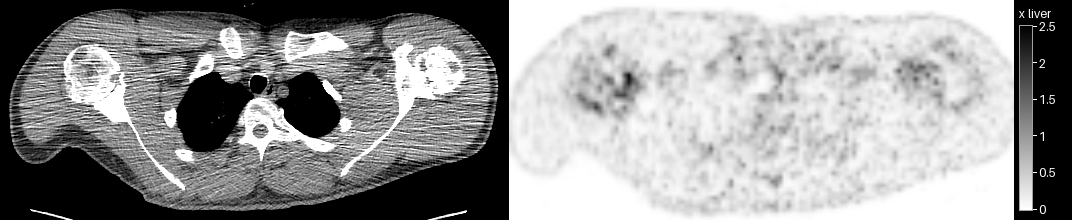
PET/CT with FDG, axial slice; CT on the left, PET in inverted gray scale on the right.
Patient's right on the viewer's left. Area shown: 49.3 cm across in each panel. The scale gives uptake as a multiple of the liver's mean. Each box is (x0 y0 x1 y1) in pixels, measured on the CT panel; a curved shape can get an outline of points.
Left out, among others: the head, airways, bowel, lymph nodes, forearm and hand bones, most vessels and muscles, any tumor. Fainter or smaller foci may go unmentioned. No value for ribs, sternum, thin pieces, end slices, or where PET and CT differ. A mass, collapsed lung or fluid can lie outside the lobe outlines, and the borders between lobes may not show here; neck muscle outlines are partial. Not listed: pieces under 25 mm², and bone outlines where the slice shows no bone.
Thoracic level.
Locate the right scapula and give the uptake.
Outline 121,72 125,84 123,104 141,142 183,188 164,175 126,125 114,123 93,106 113,90; about 0.8 x liver away from the focus.
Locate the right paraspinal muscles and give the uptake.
At (225 145 258 178); about 0.4 x liver.
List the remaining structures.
Upper lobe of the left lung: (278 72 336 133); about 0.3 x liver
Vertebrae (parts of two levels): (250 98 276 114) and outline 247,110 267,116 273,128 287,133 290,140 273,138 268,141 261,158 256,146 239,141 247,134
Left humerus: (412 44 464 95); about 0.5 x liver
Right clavicle: (217 29 242 58); about 0.7 x liver
Left ribs: (324 81 340 98) and outline 279,111 284,120 298,132 311,139 329,142 333,145 332,148 316,151 301,139 294,139 288,130 276,123 275,116 and (341 118 350 131)
Left scapula: outline 405,43 411,45 407,58 417,79 434,98 417,98 388,134 361,155 389,129 397,115 393,54 and (342 159 354 174); about 0.7 x liver
Left paraspinal muscles: (267 142 300 172); about 0.3 x liver
Upper lobe of the right lung: (180 74 253 149); about 0.2 x liver
Right ribs: (190 55 213 80) and (165 109 175 126) and (176 150 192 160)
Left clavicle: (283 32 348 61); about 0.5 x liver
Right humerus: (64 45 120 103); about 0.6 x liver
Focal uptake at the edge of the right scapula, at (118 74 121 83): up to 2.3 x liver. A focus of increased uptake lies in the right arm or shoulder, at (84 103 91 109); up to 1.9 x liver.